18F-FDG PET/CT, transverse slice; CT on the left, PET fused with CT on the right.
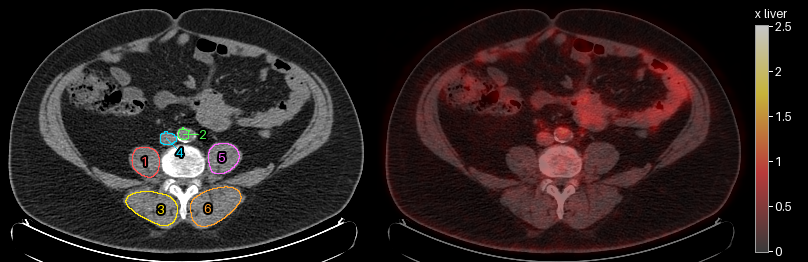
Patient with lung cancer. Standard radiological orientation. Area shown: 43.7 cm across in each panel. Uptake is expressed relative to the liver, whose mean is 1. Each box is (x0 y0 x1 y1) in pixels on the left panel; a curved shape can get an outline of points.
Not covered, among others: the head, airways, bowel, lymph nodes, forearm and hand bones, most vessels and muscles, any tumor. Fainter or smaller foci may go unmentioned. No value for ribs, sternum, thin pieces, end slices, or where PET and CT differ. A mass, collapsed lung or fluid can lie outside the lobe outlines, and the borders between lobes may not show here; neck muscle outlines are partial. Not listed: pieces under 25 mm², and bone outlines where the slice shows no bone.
Abdomen.
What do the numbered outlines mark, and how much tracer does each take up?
1: right psoas muscle, about 0.2 x liver
2: aorta
3: right paraspinal muscles, about 0.2 x liver
4: IVC
5: left psoas muscle, about 0.2 x liver
6: left paraspinal muscles, about 0.2 x liver
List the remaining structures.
Left common iliac artery: (190 131 195 138)
Vertebrae (parts of two levels): (162 147 204 176) and (160 180 173 191) and outline 171,186 176,186 183,194 191,186 195,186 197,189 185,203 184,217 180,213 181,202 170,191